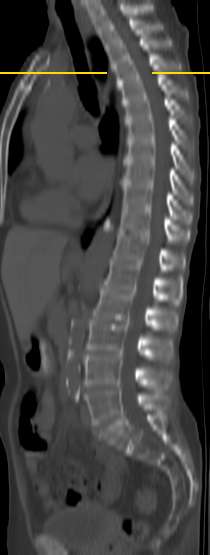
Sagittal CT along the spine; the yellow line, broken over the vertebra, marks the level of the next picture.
The line crosses the T4 vertebral body.
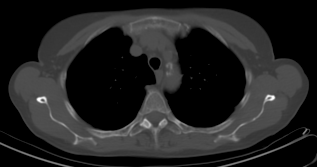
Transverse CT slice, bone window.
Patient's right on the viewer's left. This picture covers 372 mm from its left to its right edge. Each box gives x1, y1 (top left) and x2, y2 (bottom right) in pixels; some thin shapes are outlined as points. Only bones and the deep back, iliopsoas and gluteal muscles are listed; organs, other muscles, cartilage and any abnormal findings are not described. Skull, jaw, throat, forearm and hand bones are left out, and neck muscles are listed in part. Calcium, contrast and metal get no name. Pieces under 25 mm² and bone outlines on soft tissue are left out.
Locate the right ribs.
At x1=85 y1=28 x2=105 y2=44 and x1=61 y1=72 x2=65 y2=88 and x1=65 y1=102 x2=76 y2=119 and outline 139,113 142,115 141,119 125,135 100,137 91,131 115,131 125,128.
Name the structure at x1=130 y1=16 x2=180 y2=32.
Sternum.
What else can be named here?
Left paraspinal muscles: x1=159 y1=131 x2=183 y2=146
Left scapula: outline 267,94 273,95 273,100 267,101 262,112 256,118 238,129 239,139 234,140 223,137 215,140 218,134 231,133 239,125 256,116 260,112
Right paraspinal muscles: x1=128 y1=133 x2=152 y2=147
Right scapula: outline 40,96 46,97 54,118 80,136 93,137 95,143 88,139 73,143 73,134 51,118 48,107 44,103 37,101 36,99
T4: x1=143 y1=91 x2=167 y2=113 and x1=142 y1=124 x2=166 y2=145
Left ribs: x1=208 y1=28 x2=226 y2=44 and x1=246 y1=71 x2=250 y2=84 and x1=240 y1=94 x2=248 y2=107 and outline 168,110 179,121 196,129 206,129 227,120 231,121 225,127 211,133 188,132 167,118
Part of T5: x1=130 y1=119 x2=151 y2=135 and x1=169 y1=125 x2=180 y2=133 and x1=159 y1=119 x2=166 y2=125